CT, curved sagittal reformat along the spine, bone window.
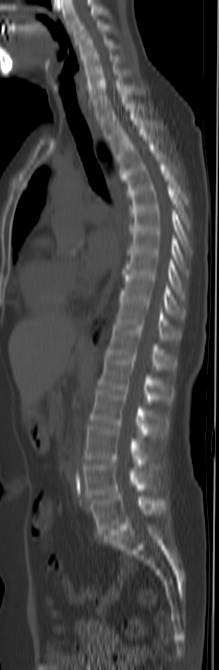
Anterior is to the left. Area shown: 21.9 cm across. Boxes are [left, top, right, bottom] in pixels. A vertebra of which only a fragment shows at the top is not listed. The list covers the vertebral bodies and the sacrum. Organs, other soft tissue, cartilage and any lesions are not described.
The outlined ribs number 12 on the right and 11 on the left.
Numbering runs down from C1 and counts 12 vertebrae as thoracic, with or without ribs. That leaves five lumbar vertebrae above the sacrum. Other ways of numbering can give other names.
Vertebral bodies, top to bottom:
- C2: [61, 0, 80, 29] (only partly shown)
- C3: [74, 28, 87, 41]
- C4: [80, 40, 94, 56]
- C5: [84, 55, 99, 69]
- C6: [88, 70, 103, 85]
- C7: [90, 85, 106, 100]
- T1: [95, 100, 110, 119]
- T2: [101, 120, 121, 136]
- T3: [110, 135, 130, 154]
- T4: [119, 154, 142, 171]
- T5: [129, 170, 151, 189]
- T6: [132, 190, 157, 209]
- T7: [134, 210, 158, 229]
- T8: [132, 233, 158, 249]
- T9: [130, 255, 157, 274]
- T10: [122, 275, 154, 299]
- T11: [117, 305, 145, 326]
- T12: [108, 325, 138, 356]
- L1: [101, 360, 131, 389]
- L2: [93, 393, 124, 424]
- L3: [85, 428, 117, 459]
- L4: [83, 465, 115, 494]
- L5: [92, 500, 125, 529]
- Sacrum and coccyx: [103, 520, 184, 654]